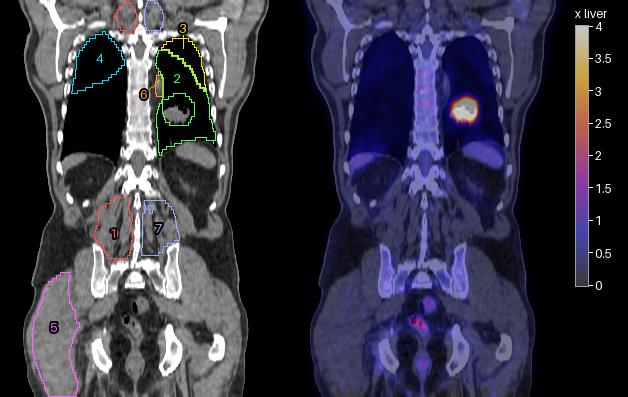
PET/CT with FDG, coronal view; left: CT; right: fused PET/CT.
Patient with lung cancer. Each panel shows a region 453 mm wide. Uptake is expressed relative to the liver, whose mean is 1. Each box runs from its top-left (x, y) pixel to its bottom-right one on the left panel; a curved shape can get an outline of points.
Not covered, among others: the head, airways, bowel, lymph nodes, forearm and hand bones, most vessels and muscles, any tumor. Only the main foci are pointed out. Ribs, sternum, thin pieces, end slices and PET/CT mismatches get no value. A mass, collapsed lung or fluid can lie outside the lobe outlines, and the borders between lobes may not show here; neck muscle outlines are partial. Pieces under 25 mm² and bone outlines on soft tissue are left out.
The plane lies in the back part of the trunk.
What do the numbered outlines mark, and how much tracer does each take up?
1: right deep back muscles, mean uptake 0.3 times the liver's
2: left lower lobe, mean uptake 0.4 times the liver's
3: left upper lobe, mean uptake 0.5 times the liver's
4: right upper lobe, mean uptake 0.5 times the liver's
5: right gluteus maximus, mean uptake 0.3 times the liver's
6: aorta
7: left deep back muscles, mean uptake 0.3 times the liver's
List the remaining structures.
Liver: (63, 153) to (85, 168)
Right lower lobe: (62, 66) to (125, 162); mean uptake 0.4 times the liver's
Spleen: (176, 144) to (215, 168); mean uptake 0.9 times the liver's
Left gluteus maximus: outline (222, 291) (226, 291) (228, 294) (237, 316) (238, 343) (236, 352) (230, 371) (226, 377) (221, 378) (220, 396) (196, 396) (197, 384) (200, 381) (209, 381) (210, 378) (216, 378) (224, 366) (227, 365) (229, 356) (232, 355) (229, 341) (222, 330); mean uptake 0.3 times the liver's
Left gluteus medius: (179, 247) to (222, 324); mean uptake 0.2 times the liver's
Right gluteus medius: (74, 247) to (92, 299); mean uptake 0.3 times the liver's
Left ilium: (165, 244) to (181, 296); mean uptake 0.8 times the liver's
Left hip bone: (159, 325) to (182, 374); mean uptake 0.4 times the liver's
Right ilium: (91, 244) to (106, 296); mean uptake 0.8 times the liver's
Right ischium: (92, 338) to (111, 371); mean uptake 0.4 times the liver's
Sacrum: (142, 263) to (165, 293) and (106, 263) to (127, 293) and (125, 272) to (144, 287); mean uptake 0.7 times the liver's
Left femur: (209, 334) to (223, 362)
Left scapula: outline (220, 16) (225, 16) (226, 19) (226, 27) (223, 31) (226, 71) (222, 96) (219, 96) (219, 91) (224, 74) (224, 53) (220, 31) (216, 30) (215, 27) (202, 27) (201, 24) (198, 24) (198, 22) (215, 22); mean uptake 0.3 times the liver's
Right scapula: outline (40, 0) (55, 0) (55, 12) (65, 25) (75, 25) (76, 22) (84, 19) (83, 24) (80, 24) (79, 27) (66, 27) (65, 30) (61, 31) (57, 59) (58, 74) (61, 75) (60, 80) (56, 77) (58, 31) (48, 9); mean uptake 0.5 times the liver's
Vertebrae (parts of 17 levels): (138, 0) to (141, 8) and (139, 13) to (141, 21) and (135, 25) to (145, 33) and (143, 31) to (160, 46) and (122, 34) to (137, 43) and (130, 44) to (149, 65) and (128, 66) to (147, 80) and (128, 81) to (148, 96) and (128, 97) to (149, 112) and (128, 109) to (150, 127) and (127, 128) to (151, 146) and (139, 144) to (151, 158) and (126, 147) to (135, 158) and (123, 163) to (135, 190) and (139, 166) to (151, 190) and (122, 181) to (127, 196) and (147, 181) to (159, 196) and (133, 194) to (140, 208) and (135, 213) to (139, 230) and (134, 231) to (138, 246) and (132, 247) to (138, 262) and (131, 263) to (141, 268); mean uptake 0.9 times the liver's
Right ribs: (90, 22) to (104, 27) and (110, 31) to (121, 40) and (73, 34) to (83, 46) and (122, 44) to (129, 52) and (68, 53) to (75, 62) and (127, 59) to (128, 65) and (65, 69) to (71, 77) and (65, 84) to (69, 96) and (62, 103) to (65, 118) and (58, 131) to (61, 143) and (121, 147) to (125, 158) and (57, 163) to (61, 174) and (115, 169) to (121, 180) and (67, 194) to (72, 202) and (83, 200) to (87, 205)
Left ribs: (161, 31) to (176, 40) and (189, 34) to (204, 43) and (151, 47) to (157, 55) and (202, 50) to (209, 62) and (149, 63) to (151, 68) and (206, 69) to (212, 77) and (209, 84) to (214, 96) and (211, 106) to (215, 121) and (218, 134) to (221, 146) and (152, 147) to (155, 158) and (220, 166) to (224, 177) and (152, 169) to (157, 177) and (210, 203) to (215, 212)
Focal uptake in the left lung field, in or next to the left lower lobe, at (163, 94) to (192, 124): peak over 4 x liver, where the scale ends.
There is also increased uptake at (129, 322) to (131, 324) (peak uptake 2.0 times the liver's mean), outside the named organs.